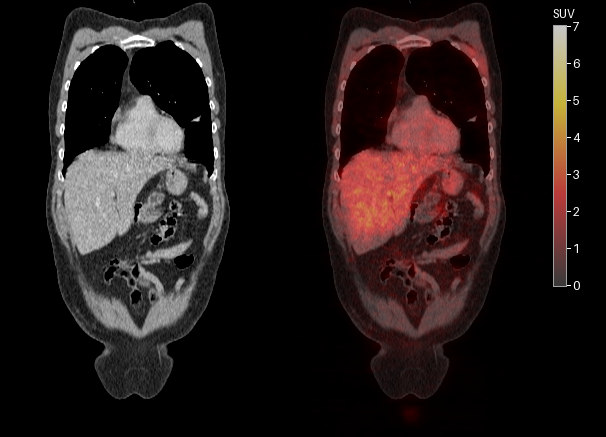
18F-FDG PET/CT, coronal view; left: CT; right: fused PET/CT.
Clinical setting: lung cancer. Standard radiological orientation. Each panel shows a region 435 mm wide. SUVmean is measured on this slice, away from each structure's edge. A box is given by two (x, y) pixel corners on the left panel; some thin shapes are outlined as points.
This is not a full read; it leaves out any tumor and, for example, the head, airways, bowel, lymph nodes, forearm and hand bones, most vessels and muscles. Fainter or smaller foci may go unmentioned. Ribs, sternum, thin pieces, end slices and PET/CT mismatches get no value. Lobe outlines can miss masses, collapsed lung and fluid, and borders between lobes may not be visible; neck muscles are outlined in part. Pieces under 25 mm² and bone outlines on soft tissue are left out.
The plane lies in the front part of the trunk.
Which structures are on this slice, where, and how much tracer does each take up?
Liver, (63, 152)-(172, 254), SUVmean about 2.4. The left lower lobe is at (185, 120)-(212, 173), SUVmean about 0.2, well below the liver. The right lower lobe is at (64, 137)-(103, 166), SUVmean about 0.3, well below the liver. Right middle lobe (64, 103)-(117, 143): SUVmean about 0.4, well below the liver. Left upper lobe, (130, 41)-(209, 128), SUVmean about 0.3, well below the liver. Right upper lobe (68, 45)-(126, 104): SUVmean about 0.3, well below the liver. The stomach is at (132, 191)-(163, 222) and (165, 167)-(187, 194), SUVmean about 1.5, below the liver. Myocardium, (148, 114)-(186, 155), SUVmean about 1.8, below the liver. Right atrium at (111, 114)-(117, 123). Left ventricle, (159, 122)-(181, 149), SUVmean about 1.7, below the liver. The right ventricle is at (115, 99)-(159, 153), SUVmean about 1.5, below the liver. The portal and splenic vein is at (110, 191)-(114, 196). The pulmonary artery is at (138, 96)-(150, 100). The sternum is at (121, 36)-(152, 48). Right ribs at (92, 47)-(98, 52) and (74, 62)-(79, 68) and (65, 81)-(69, 89) and (62, 101)-(65, 112) and (60, 124)-(63, 134) and (59, 150)-(63, 158) and (59, 173)-(63, 179). The left ribs are at (174, 43)-(183, 50) and (196, 58)-(201, 67) and (206, 79)-(209, 85) and (209, 101)-(213, 110) and (211, 124)-(215, 132) and (213, 148)-(216, 158) and (211, 171)-(216, 179).